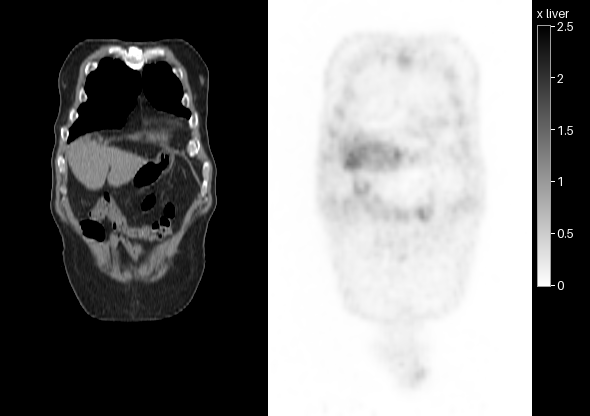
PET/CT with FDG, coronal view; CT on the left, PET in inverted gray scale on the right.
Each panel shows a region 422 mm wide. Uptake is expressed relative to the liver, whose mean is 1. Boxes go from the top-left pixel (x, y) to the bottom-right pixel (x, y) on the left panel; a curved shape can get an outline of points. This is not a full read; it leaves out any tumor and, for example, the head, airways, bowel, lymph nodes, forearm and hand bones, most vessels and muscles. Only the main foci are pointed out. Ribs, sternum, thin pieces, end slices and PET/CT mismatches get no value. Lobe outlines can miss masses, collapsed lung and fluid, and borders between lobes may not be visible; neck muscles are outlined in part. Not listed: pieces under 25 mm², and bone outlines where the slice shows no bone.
The plane lies in the front part of the trunk.
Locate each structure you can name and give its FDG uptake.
On this slice:
Liver: (69, 138) to (146, 190); here 0.7 times the whole liver's mean
Right middle lobe: (70, 97) to (135, 140); mean uptake 0.1 times the liver's
Left upper lobe: (143, 66) to (189, 115); mean uptake 0.1 times the liver's
Right upper lobe: (86, 59) to (140, 99); mean uptake 0.1 times the liver's
Stomach: (131, 153) to (173, 187); mean uptake 0.1 times the liver's
Sternum: (124, 47) to (145, 68)
Right ribs: (85, 63) to (95, 71) and (79, 91) to (86, 99) and (70, 113) to (77, 118) and (61, 128) to (67, 137) and (58, 156) to (63, 162)
Left ribs: (174, 69) to (182, 77) and (182, 97) to (188, 105) and (189, 116) to (196, 127) and (191, 141) to (198, 155)